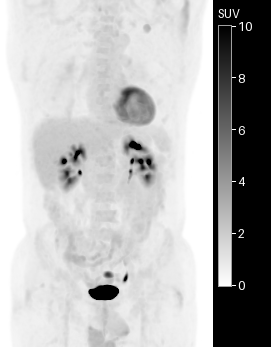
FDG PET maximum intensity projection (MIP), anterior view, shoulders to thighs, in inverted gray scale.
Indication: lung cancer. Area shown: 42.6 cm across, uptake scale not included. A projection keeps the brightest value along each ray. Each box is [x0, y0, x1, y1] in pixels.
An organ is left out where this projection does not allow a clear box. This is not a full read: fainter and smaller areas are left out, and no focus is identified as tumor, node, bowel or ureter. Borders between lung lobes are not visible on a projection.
Heart, [84, 73, 156, 129], SUV up to 8.4 here. The liver is at [30, 117, 128, 190], around SUV 2.0 as projected. The left kidney is at [120, 133, 161, 192], peak above the display maximum of SUV 10. The right kidney is at [52, 142, 88, 194], peak above the display maximum of SUV 10. Bladder, [86, 280, 119, 302], peak above the display maximum of SUV 10.
Focal uptake in the left lung field, in or next to the upper lobe of the left lung, at [143, 24, 149, 31]: SUV up to 3.0 here. A focus of increased uptake lies in the left arm or shoulder, at [182, 0, 188, 20]; SUV up to 2.8 here.
Further increased uptake at [103, 270, 112, 278] and [122, 272, 127, 283] (brightest of these: peak above the display maximum of SUV 10) lies outside the named organs, though on this projection it may overlap them.